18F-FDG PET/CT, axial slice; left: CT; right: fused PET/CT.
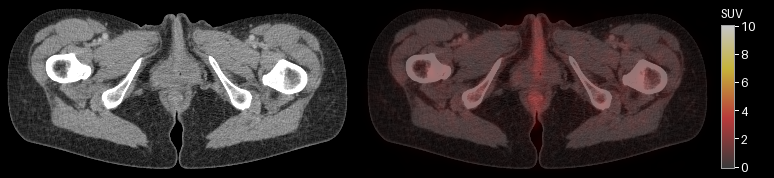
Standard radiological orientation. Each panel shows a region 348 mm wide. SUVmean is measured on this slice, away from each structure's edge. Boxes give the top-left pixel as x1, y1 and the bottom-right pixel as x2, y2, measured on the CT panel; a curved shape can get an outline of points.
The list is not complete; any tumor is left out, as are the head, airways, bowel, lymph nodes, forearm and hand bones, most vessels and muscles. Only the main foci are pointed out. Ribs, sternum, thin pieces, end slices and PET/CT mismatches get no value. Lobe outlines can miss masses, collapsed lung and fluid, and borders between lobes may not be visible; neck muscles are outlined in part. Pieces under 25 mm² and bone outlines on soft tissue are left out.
Pelvic level.
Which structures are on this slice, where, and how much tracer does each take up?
| Structure | Location | Uptake |
|---|---|---|
| left gluteus maximus | x1=210 y1=101 x2=303 y2=148 | SUVmean 0.5 |
| right gluteus maximus | x1=48 y1=98 x2=144 y2=145 | SUVmean 0.6 |
| left iliopsoas | x1=262 y1=52 x2=278 y2=65 | - |
| right iliopsoas | x1=79 y1=50 x2=87 y2=57 | - |
| left inferior pubic (ischiopubic) ramus and ischium | outline 208,57 214,58 221,73 235,86 249,92 249,106 242,109 233,105 | SUVmean 1.1 |
| right inferior pubic (ischiopubic) ramus and ischium | outline 138,60 140,65 120,102 109,108 105,106 102,94 120,84 | SUVmean 1.3 |
| left femur | x1=262 y1=59 x2=307 y2=93 | SUVmean 1.1 |
| right femur | x1=46 y1=53 x2=90 y2=82 | SUVmean 1.0 |